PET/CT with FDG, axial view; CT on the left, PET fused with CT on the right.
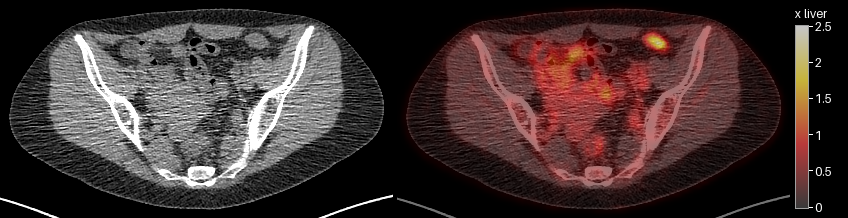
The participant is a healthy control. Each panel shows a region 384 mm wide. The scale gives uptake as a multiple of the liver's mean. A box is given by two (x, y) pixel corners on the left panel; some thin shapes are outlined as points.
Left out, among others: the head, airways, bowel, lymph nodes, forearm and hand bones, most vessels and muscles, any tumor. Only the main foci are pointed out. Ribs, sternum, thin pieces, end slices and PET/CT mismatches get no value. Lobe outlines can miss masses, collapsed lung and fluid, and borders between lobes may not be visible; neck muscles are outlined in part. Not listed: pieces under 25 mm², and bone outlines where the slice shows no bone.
The slice passes through the pelvis.
Left iliac artery: (242, 63)-(247, 71). The right iliac artery is at (137, 64)-(146, 73). The left iliac vein is at (241, 74)-(253, 89). The right iliac vein is at (139, 75)-(150, 88). The left gluteus maximus is at outline (331, 104) (337, 106) (337, 114) (324, 131) (291, 149) (277, 162) (247, 171) (247, 167) (255, 163) (279, 135) (301, 126), about 0.2 x liver. Right gluteus maximus outline (56, 114) (72, 118) (123, 144) (149, 164) (163, 182) (151, 182) (70, 139) (57, 125): about 0.2 x liver. Left gluteus medius (282, 41)-(340, 125): about 0.3 x liver. Right gluteus medius outline (59, 50) (64, 50) (69, 58) (70, 71) (79, 91) (115, 124) (116, 133) (54, 111) (50, 96) (51, 60): about 0.3 x liver. The left gluteus minimus is at outline (316, 35) (324, 40) (317, 68) (309, 82) (291, 96) (291, 89) (301, 77) (307, 62) (308, 41), about 0.3 x liver. The right gluteus minimus is at outline (70, 44) (75, 44) (78, 49) (84, 74) (106, 106) (94, 102) (74, 79) (68, 54), about 0.2 x liver. The left iliopsoas muscle is at (247, 30)-(300, 89), about 0.3 x liver. Right iliopsoas muscle, (93, 46)-(136, 96), about 0.3 x liver. The left iliac bone is at outline (308, 26) (313, 26) (313, 29) (307, 41) (303, 71) (284, 97) (277, 122) (260, 146) (250, 151) (248, 127) (254, 107) (290, 73) (294, 55), about 0.5 x liver. The right iliac bone is at outline (76, 34) (81, 35) (89, 46) (101, 79) (116, 94) (126, 98) (140, 117) (143, 151) (122, 131) (110, 104) (91, 83) (82, 50) (74, 40), about 0.5 x liver. The sacrum is at outline (247, 137) (249, 153) (246, 165) (233, 177) (217, 177) (212, 185) (188, 185) (184, 180) (167, 179) (156, 171) (156, 167) (161, 167) (171, 174) (187, 177) (188, 167) (212, 166) (215, 169) (213, 176) (218, 177) (244, 153) (242, 149) and (247, 112)-(252, 126), about 0.5 x liver.